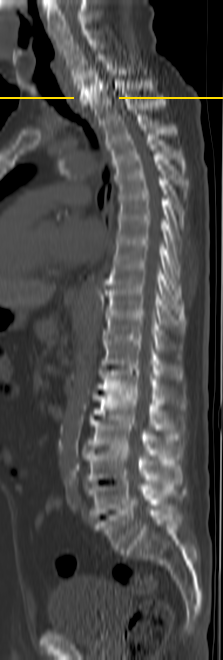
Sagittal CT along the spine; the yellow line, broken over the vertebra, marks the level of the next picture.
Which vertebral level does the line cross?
The slice is at C7.
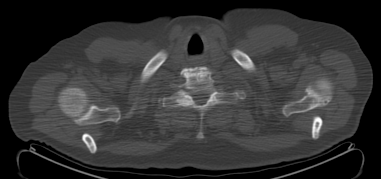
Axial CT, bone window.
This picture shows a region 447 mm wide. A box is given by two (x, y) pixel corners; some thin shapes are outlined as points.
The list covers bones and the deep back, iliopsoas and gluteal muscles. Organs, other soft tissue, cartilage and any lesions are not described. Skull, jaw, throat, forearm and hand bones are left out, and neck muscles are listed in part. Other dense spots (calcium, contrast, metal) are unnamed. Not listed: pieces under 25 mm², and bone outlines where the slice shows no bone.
[{"structure": "part of C6", "location": "(182, 69)-(192, 71)"}, {"structure": "C7 vertebra", "location": "(171, 68)-(213, 91) and (197, 107)-(207, 115)"}, {"structure": "part of T1", "location": "(163, 91)-(236, 109) and (197, 131)-(202, 138)"}, {"structure": "left clavicle", "location": "(232, 50)-(254, 70)"}, {"structure": "right clavicle", "location": "(141, 51)-(166, 82)"}, {"structure": "left humerus", "location": "(310, 76)-(333, 97)"}, {"structure": "right humerus", "location": "(58, 87)-(91, 119)"}, {"structure": "left scapula", "location": "outline (309, 85) (319, 95) (331, 98) (315, 111) (322, 120) (316, 138) (312, 137) (312, 115) (309, 112) (286, 115) (282, 111) (287, 103) (300, 99)"}, {"structure": "right scapula", "location": "(73, 104)-(120, 124) and (82, 132)-(96, 152)"}, {"structure": "left deep back muscles", "location": "(207, 106)-(232, 132)"}, {"structure": "right deep back muscles", "location": "(168, 109)-(194, 132)"}]